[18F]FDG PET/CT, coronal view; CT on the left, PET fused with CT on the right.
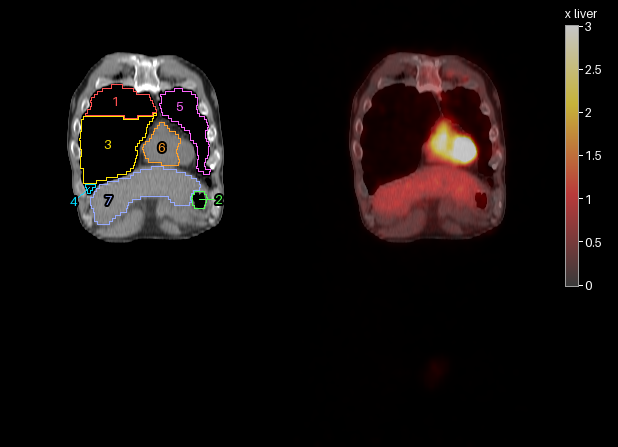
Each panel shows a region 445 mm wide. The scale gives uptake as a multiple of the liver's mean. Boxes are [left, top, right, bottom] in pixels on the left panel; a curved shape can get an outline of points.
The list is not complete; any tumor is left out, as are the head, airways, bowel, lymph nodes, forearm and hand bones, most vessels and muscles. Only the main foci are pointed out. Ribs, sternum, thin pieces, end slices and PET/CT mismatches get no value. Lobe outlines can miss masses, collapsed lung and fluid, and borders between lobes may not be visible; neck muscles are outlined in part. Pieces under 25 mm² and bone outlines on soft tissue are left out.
The plane lies in the front part of the trunk.
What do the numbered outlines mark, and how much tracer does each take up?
1: right upper lobe, mean uptake 0.2 times the liver's
2: stomach, mean uptake 0.6 times the liver's
3: right middle lobe, mean uptake 0.2 times the liver's
4: right lower lobe
5: left upper lobe, mean uptake 0.3 times the liver's
6: right ventricle, mean uptake 2.4 times the liver's
7: liver, here 0.9 times the whole liver's mean
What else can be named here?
Myocardium: [177, 141, 195, 162]; peak over 3 x liver, where the scale ends
Left ventricle: [184, 150, 190, 158]
Sternum: [134, 59, 158, 93]
Right ribs: [82, 100, 85, 108] and [74, 122, 79, 130] and [71, 144, 77, 152]
Left ribs: [203, 106, 207, 115] and [208, 128, 215, 140]